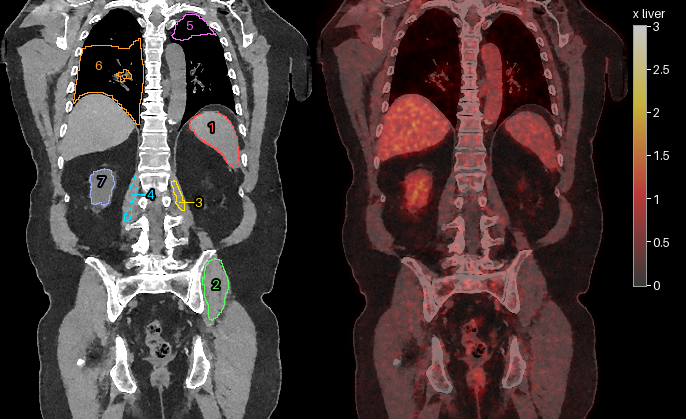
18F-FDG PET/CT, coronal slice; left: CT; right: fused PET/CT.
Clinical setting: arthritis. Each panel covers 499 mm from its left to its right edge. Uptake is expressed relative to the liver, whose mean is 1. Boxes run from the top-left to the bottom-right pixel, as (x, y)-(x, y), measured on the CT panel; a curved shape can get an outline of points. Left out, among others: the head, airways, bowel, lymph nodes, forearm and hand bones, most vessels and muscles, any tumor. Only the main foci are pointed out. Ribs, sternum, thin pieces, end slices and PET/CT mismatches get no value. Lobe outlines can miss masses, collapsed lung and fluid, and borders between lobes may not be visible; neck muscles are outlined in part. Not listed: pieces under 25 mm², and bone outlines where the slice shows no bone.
The plane lies in the back part of the trunk.
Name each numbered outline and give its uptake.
1: spleen, about 0.7 x liver
2: left gluteus medius, about 0.3 x liver
3: left psoas muscle
4: right psoas muscle, about 0.4 x liver
5: upper lobe of the left lung, about 0.2 x liver
6: lower lobe of the right lung, about 0.2 x liver
7: right kidney, about 1.1 x liver
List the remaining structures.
Liver: (62, 93)-(132, 159); mean uptake on this slice 1.0 times the whole liver's mean
Lower lobe of the left lung: (170, 34)-(235, 125); about 0.2 x liver
Upper lobe of the right lung: (83, 8)-(140, 47); about 0.2 x liver
Aorta: (166, 44)-(186, 122); about 0.7 x liver
Left paraspinal muscles: (167, 0)-(174, 3)
Left gluteus maximus: (214, 303)-(254, 415); about 0.3 x liver
Right gluteus maximus: (60, 313)-(95, 418); about 0.3 x liver
Right gluteus medius: (73, 266)-(104, 334); about 0.3 x liver
Left iliac bone: outline (210, 248) (215, 250) (203, 265) (199, 276) (199, 287) (203, 303) (203, 308) (199, 313) (186, 303) (193, 279) (191, 269) (203, 250); about 0.4 x liver
Left pelvic bone: (186, 336)-(209, 388); about 0.4 x liver
Right pelvic bone: (109, 336)-(135, 392); about 0.3 x liver
Right iliac bone: outline (88, 256) (97, 258) (104, 265) (106, 272) (113, 275) (116, 297) (121, 306) (120, 312) (113, 320) (110, 320) (107, 315) (107, 288) (104, 280) (93, 266) (86, 262) (85, 259); about 0.4 x liver
Sacrum: (115, 270)-(191, 305); about 0.5 x liver
Right femur: (79, 359)-(81, 362)
Left scapula: outline (213, 0) (233, 0) (232, 1) (232, 2) (231, 2) (230, 3) (230, 8) (233, 11) (233, 12) (236, 15) (237, 15) (237, 17) (238, 18) (239, 18) (241, 21) (242, 21) (242, 29) (243, 30) (243, 32) (245, 34) (251, 34) (251, 42) (250, 42) (249, 43) (249, 44) (246, 46) (246, 47) (244, 47) (244, 46) (243, 45) (243, 30) (242, 29) (241, 29) (241, 24) (240, 23) (240, 21) (238, 19) (238, 18) (237, 17) (235, 17) (235, 16) (231, 12) (231, 11) (229, 9) (229, 6) (228, 5) (226, 5) (224, 3) (222, 3) (221, 2) (218, 2) (218, 1) (217, 0)
Right scapula: outline (69, 0) (71, 0) (73, 3) (82, 3) (83, 2) (83, 1) (85, 1) (86, 0) (90, 0) (89, 0) (88, 1) (88, 2) (83, 2) (80, 4) (77, 4) (75, 6) (75, 8) (74, 9) (75, 10) (75, 12) (74, 12) (73, 13) (71, 13) (70, 12) (68, 14) (68, 17) (66, 20) (66, 24) (65, 25) (65, 47) (64, 48) (64, 49) (63, 49) (60, 47) (58, 47) (58, 45) (57, 44) (57, 38) (58, 37) (58, 36) (62, 36) (65, 34) (65, 18) (66, 17) (66, 15) (65, 14) (65, 13) (66, 12) (66, 10) (71, 10) (72, 9) (72, 6) (73, 6) (74, 5) (73, 4) (71, 4) (71, 3)
Vertebrae (parts of 17 levels): (144, 0)-(167, 8) and (133, 0)-(151, 14) and (161, 3)-(179, 17) and (144, 15)-(167, 35) and (144, 36)-(163, 49) and (145, 50)-(160, 62) and (145, 63)-(160, 74) and (145, 76)-(160, 88) and (144, 89)-(162, 100) and (142, 101)-(165, 114) and (141, 115)-(165, 129) and (140, 133)-(168, 148) and (138, 151)-(169, 169) and (140, 171)-(168, 189) and (163, 196)-(170, 204) and (138, 198)-(146, 208) and (126, 215)-(148, 230) and (164, 215)-(181, 227) and (165, 229)-(187, 248) and (132, 231)-(148, 249) and (124, 248)-(186, 272); about 0.5 x liver
Right ribs: (105, 0)-(132, 7) and (90, 15)-(99, 22) and (138, 19)-(143, 25) and (80, 30)-(87, 39) and (75, 48)-(81, 55) and (71, 66)-(76, 75) and (66, 83)-(73, 93) and (65, 101)-(71, 112) and (60, 124)-(65, 135) and (58, 156)-(62, 168) and (65, 194)-(68, 200)
Left ribs: (179, 4)-(203, 13) and (167, 20)-(174, 28) and (210, 23)-(219, 30) and (219, 38)-(227, 44) and (224, 53)-(231, 59) and (228, 69)-(234, 78) and (232, 85)-(238, 94) and (235, 103)-(241, 114) and (239, 125)-(245, 135) and (242, 154)-(246, 165) and (238, 189)-(242, 195)